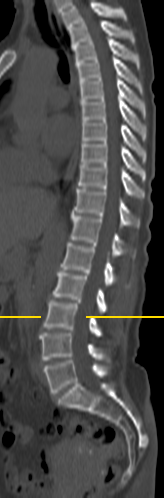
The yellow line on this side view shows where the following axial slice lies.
Level: L3.
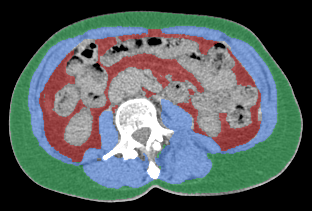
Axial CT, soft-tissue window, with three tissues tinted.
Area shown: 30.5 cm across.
Body composition at L3:
Green: subcutaneous fat, 120 cm²
Blue: skeletal muscle, 103 cm²
Red: visceral fat, 64 cm²